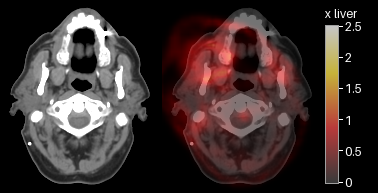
18F-FDG PET/CT, axial slice; CT on the left, PET fused with CT on the right.
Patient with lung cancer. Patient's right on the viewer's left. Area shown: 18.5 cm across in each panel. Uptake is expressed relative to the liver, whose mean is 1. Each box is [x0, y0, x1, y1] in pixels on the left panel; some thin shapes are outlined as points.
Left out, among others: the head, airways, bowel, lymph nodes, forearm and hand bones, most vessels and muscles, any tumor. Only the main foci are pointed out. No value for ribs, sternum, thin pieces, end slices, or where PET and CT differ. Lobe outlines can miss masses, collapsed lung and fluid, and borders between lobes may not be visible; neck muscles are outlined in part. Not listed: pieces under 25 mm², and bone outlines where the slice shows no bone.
Level of the upper cervical spine.
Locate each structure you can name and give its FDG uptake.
| Structure | Location | Uptake |
|---|---|---|
| cervical vertebrae (parts of two levels) | [48, 94, 109, 136] and [74, 101, 83, 111] | mean uptake 0.2 times the liver's |